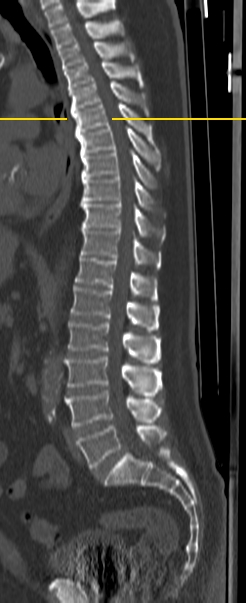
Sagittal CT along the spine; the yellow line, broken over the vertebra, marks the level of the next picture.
The line runs through the body of T6.
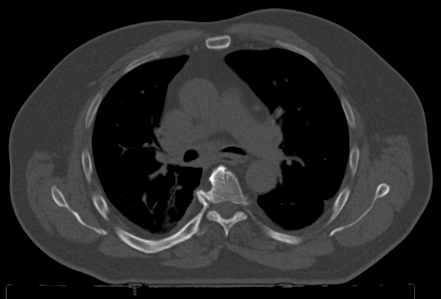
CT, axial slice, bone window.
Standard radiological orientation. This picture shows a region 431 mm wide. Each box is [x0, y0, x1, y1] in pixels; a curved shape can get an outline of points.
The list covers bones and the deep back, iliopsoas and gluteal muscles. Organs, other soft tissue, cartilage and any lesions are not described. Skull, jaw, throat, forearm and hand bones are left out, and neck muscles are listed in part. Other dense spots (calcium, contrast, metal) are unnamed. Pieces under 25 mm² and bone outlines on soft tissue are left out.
The T6 vertebra is at [205, 165, 244, 202] and outline 210,211 215,211 224,219 229,219 236,213 244,213 246,218 234,222 225,233 224,226 220,222 207,218. Left 3rd rib: [281, 43, 317, 64]. The left 4th rib is at [342, 100, 355, 127]. Left 5th rib: [350, 148, 358, 176]. Left 6th rib at [327, 189, 347, 224]. The left 7th rib is at [262, 226, 298, 242]. The right 3rd rib is at [124, 51, 160, 73]. Right 4th rib: [85, 94, 101, 127]. The right 5th rib is at [82, 153, 92, 181]. The right 6th rib is at [93, 196, 109, 219]. The right 7th rib is at outline 205,206 208,207 189,238 156,252 139,250 117,233 121,229 139,239 166,239. The sternum is at [205, 35, 230, 49]. The left scapula is at outline 381,183 388,185 388,192 377,198 370,209 353,224 331,234 335,228 353,222 371,205 376,188. Right scapula at outline 53,187 62,193 67,204 86,224 102,229 106,233 99,233 82,224 67,208 58,205 51,194. The left deep back muscles are at [231, 223, 269, 248]. The right deep back muscles are at [179, 223, 221, 255].